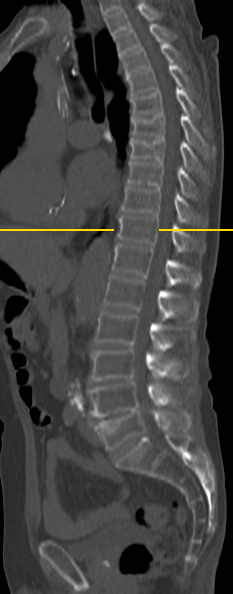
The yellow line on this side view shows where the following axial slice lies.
Level: T11.
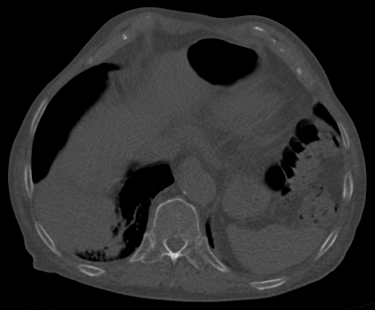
Axial CT, bone window.
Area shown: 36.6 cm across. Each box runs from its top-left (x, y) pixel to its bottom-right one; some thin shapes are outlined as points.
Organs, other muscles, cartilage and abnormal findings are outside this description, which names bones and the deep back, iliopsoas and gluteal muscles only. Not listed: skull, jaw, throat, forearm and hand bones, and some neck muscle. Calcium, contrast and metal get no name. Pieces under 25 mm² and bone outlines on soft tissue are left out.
On this slice:
T11: (142, 198) to (204, 268)
Left rib 7: (338, 123) to (349, 148)
Left rib 8: (342, 172) to (352, 200)
Left rib 9: (315, 232) to (337, 259)
Left rib 10: (250, 278) to (283, 289)
Left rib 11: (201, 238) to (228, 271)
Right rib 7: (30, 101) to (46, 134)
Right rib 8: (25, 166) to (32, 199)
Right rib 9: (36, 224) to (60, 256)
Right rib 10: (79, 264) to (104, 276)
Right rib 11: (130, 233) to (150, 261)
Left paraspinal muscles: (178, 264) to (232, 291)
Right paraspinal muscles: (118, 261) to (167, 283)